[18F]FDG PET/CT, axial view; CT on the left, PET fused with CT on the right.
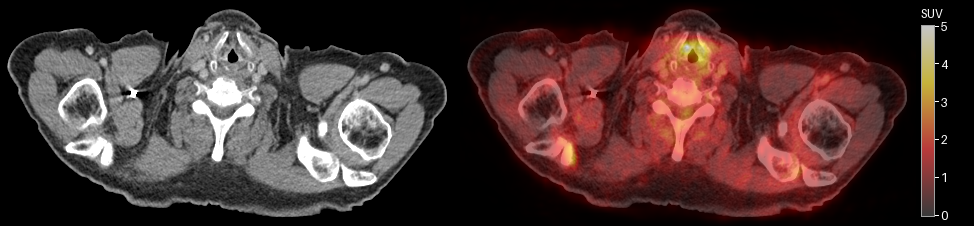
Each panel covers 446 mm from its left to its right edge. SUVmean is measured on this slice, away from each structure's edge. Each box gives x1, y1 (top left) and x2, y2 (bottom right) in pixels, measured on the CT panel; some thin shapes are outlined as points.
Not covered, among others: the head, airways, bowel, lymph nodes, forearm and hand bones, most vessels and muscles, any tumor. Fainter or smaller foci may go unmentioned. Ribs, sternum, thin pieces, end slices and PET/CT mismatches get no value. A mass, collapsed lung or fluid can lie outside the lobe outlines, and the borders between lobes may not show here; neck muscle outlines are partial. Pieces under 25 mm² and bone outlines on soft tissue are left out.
Level of the lower cervical spine.
Outlined structures:
Left deep back muscles (part): x1=228 y1=124 x2=253 y2=160; SUVmean about 1.6
Right deep back muscles (part): x1=183 y1=121 x2=210 y2=152; SUVmean about 1.6
Left clavicle: x1=298 y1=138 x2=338 y2=181; SUVmean about 1.6
Right clavicle: x1=101 y1=140 x2=112 y2=164
Left humerus: x1=339 y1=100 x2=391 y2=159; SUVmean about 0.6
Right humerus: x1=59 y1=78 x2=105 y2=128; SUVmean about 0.8
Left scapula: x1=338 y1=158 x2=375 y2=185 and x1=320 y1=123 x2=326 y2=134; SUVmean about 1.1
Right scapula: x1=66 y1=136 x2=104 y2=156; SUVmean about 1.2
Cervical vertebrae (parts of two levels): x1=195 y1=78 x2=259 y2=105 and outline 195,101 202,102 211,115 221,121 230,119 246,104 253,107 251,114 237,115 223,133 219,160 212,157 217,133 211,118 205,112 195,111 192,106; SUVmean about 2.2
A focus of increased uptake lies in the lower neck, left of the midline, in front of the spine, at x1=221 y1=42 x2=246 y2=61; peak over SUV 5, where the scale ends.